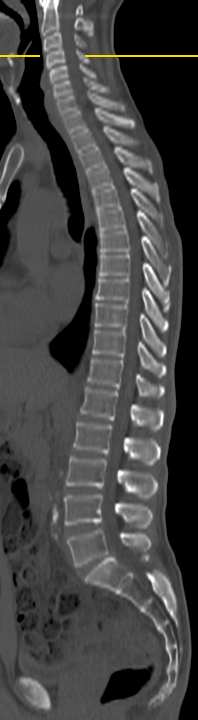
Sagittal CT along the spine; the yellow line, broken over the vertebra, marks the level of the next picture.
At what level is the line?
The line runs through the body of C4.
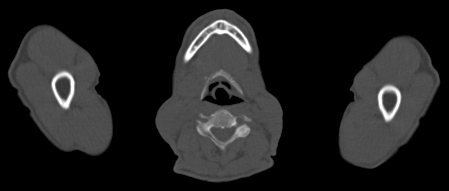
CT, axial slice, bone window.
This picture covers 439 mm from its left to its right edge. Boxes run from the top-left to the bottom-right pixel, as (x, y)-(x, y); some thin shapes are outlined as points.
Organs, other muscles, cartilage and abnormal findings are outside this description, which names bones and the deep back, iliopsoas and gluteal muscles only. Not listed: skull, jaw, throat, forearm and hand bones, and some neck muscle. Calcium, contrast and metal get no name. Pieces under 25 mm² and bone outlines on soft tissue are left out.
| Structure | Location |
|---|---|
| C4 vertebra | (196, 109)-(249, 148) and (242, 116)-(250, 121) |
| left humerus | (377, 83)-(400, 122) |
| right humerus | (51, 69)-(74, 110) |